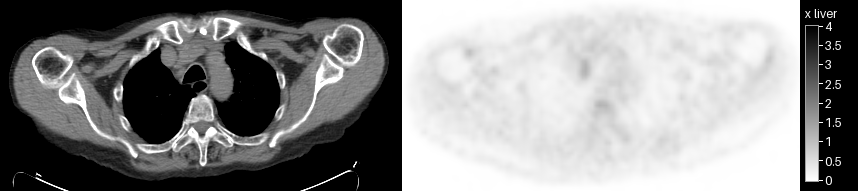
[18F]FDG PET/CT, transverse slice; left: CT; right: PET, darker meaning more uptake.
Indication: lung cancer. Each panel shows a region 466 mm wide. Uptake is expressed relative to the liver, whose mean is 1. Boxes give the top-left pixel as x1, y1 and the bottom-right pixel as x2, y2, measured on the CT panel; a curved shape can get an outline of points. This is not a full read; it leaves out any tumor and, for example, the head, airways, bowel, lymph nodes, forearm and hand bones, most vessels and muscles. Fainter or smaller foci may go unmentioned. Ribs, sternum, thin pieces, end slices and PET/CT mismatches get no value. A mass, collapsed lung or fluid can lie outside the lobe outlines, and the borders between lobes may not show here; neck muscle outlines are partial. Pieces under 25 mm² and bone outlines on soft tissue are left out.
Thoracic level.
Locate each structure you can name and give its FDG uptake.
[{"structure": "left upper lobe", "location": "x1=217 y1=43 x2=279 y2=136", "uptake": "mean uptake 0.2 times the liver's"}, {"structure": "right upper lobe", "location": "x1=124 y1=51 x2=193 y2=143", "uptake": "mean uptake 0.3 times the liver's"}, {"structure": "aorta", "location": "x1=211 y1=60 x2=232 y2=97"}, {"structure": "left deep back muscles", "location": "x1=208 y1=144 x2=229 y2=160", "uptake": "mean uptake 0.4 times the liver's"}, {"structure": "right deep back muscles", "location": "x1=177 y1=144 x2=197 y2=161", "uptake": "mean uptake 0.5 times the liver's"}, {"structure": "left clavicle", "location": "x1=211 y1=18 x2=241 y2=39", "uptake": "mean uptake 0.4 times the liver's"}, {"structure": "right clavicle", "location": "x1=155 y1=21 x2=182 y2=43", "uptake": "mean uptake 0.5 times the liver's"}, {"structure": "left humerus", "location": "x1=324 y1=24 x2=363 y2=67", "uptake": "mean uptake 0.2 times the liver's"}, {"structure": "right humerus", "location": "x1=32 y1=47 x2=72 y2=88", "uptake": "mean uptake 0.2 times the liver's"}, {"structure": "left scapula", "location": "outline 325,54 343,68 342,75 317,91 303,122 291,132 279,135 274,144 270,145 270,140 277,131 293,124 308,109 313,97 316,71", "uptake": "mean uptake 0.3 times the liver's"}, {"structure": "right scapula", "location": "outline 73,73 83,86 87,110 96,126 107,134 124,138 137,152 135,156 122,141 101,136 80,105 61,99 58,89", "uptake": "mean uptake 0.4 times the liver's"}, {"structure": "sternum", "location": "x1=179 y1=23 x2=185 y2=29"}, {"structure": "vertebrae (parts of two levels)", "location": "x1=188 y1=101 x2=213 y2=122 and x1=206 y1=127 x2=231 y2=146 and outline 191,128 196,132 197,136 193,137 190,142 177,151 174,151 173,148 175,144 and x1=194 y1=136 x2=210 y2=165", "uptake": "mean uptake 0.8 times the liver's"}, {"structure": "right ribs", "location": "x1=133 y1=40 x2=158 y2=65 and x1=115 y1=87 x2=122 y2=100 and x1=121 y1=116 x2=129 y2=130 and outline 185,122 187,125 184,134 167,150 147,152 141,147 144,144 168,142 180,131"}, {"structure": "left ribs", "location": "outline 241,38 250,42 262,52 264,54 263,59 242,47 238,42 and x1=276 y1=73 x2=284 y2=88 and x1=275 y1=106 x2=283 y2=120 and outline 218,126 240,136 251,137 261,134 263,139 257,144 233,142 221,132"}]